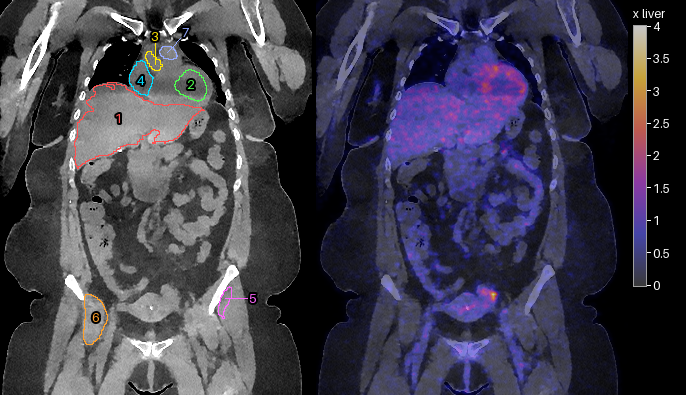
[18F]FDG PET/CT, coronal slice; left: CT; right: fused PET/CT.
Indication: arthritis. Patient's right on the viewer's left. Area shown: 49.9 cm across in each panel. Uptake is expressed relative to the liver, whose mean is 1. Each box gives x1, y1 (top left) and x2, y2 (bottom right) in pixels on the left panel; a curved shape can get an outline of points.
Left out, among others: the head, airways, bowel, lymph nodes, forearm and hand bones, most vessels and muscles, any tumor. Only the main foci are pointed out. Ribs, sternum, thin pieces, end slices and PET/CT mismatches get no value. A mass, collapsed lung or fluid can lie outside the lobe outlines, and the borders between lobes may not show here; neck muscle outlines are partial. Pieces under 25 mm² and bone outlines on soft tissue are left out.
The plane lies in the middle of the trunk.
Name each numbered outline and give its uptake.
1: liver, mean uptake on this slice 1.0 times the whole liver's mean
2: left ventricle, about 1.2 x liver
3: aorta
4: right atrium, about 0.8 x liver
5: left gluteus minimus, about 0.2 x liver
6: right iliopsoas muscle, about 0.2 x liver
7: pulmonary artery, about 0.8 x liver
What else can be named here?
Bladder: x1=145 y1=331 x2=154 y2=339
Middle lobe of the right lung: x1=89 y1=61 x2=131 y2=88; about 0.2 x liver
Upper lobe of the left lung: outline 180,40 191,41 199,45 211,59 215,73 220,79 220,88 225,96 224,103 217,99 218,92 215,81 205,69 185,53 180,46; about 0.2 x liver
Upper lobe of the right lung: x1=99 y1=40 x2=139 y2=61; about 0.2 x liver
Pancreas: x1=128 y1=142 x2=182 y2=176; about 0.6 x liver
Stomach with its contents: x1=189 y1=111 x2=209 y2=136; about 0.4 x liver
Heart muscle: outline 178,65 195,65 208,76 212,90 203,105 181,101 169,93 166,77 169,74 169,70; about 1.7 x liver
Right ventricle: x1=148 y1=76 x2=179 y2=104; about 1.0 x liver
Top of the right ventricular outflow tract or start of the pulmonary artery: x1=163 y1=57 x2=180 y2=68; about 1.1 x liver
Left external iliac artery: x1=185 y1=301 x2=189 y2=311
Right external iliac or femoral artery: x1=108 y1=304 x2=114 y2=320
Left external iliac or femoral vein: x1=183 y1=312 x2=194 y2=341; about 0.7 x liver
Right external iliac or femoral vein: x1=104 y1=315 x2=115 y2=346; about 0.9 x liver
Portal or splenic vein: x1=143 y1=130 x2=158 y2=141
Left gluteus medius: x1=224 y1=281 x2=245 y2=323; about 0.2 x liver
Right gluteus minimus: x1=70 y1=294 x2=73 y2=298
Left iliopsoas muscle: x1=188 y1=271 x2=223 y2=349; about 0.3 x liver
Left iliac bone: outline 229,265 235,265 237,274 225,285 219,300 213,306 211,313 208,313 208,306 222,283; about 0.5 x liver
Left pubis: x1=152 y1=339 x2=171 y2=356; about 0.7 x liver
Right iliac bone: x1=65 y1=274 x2=83 y2=299; about 0.5 x liver
Right pubis: x1=132 y1=340 x2=150 y2=355; about 0.8 x liver
Left clavicle: outline 189,10 192,11 191,15 183,20 170,34 166,29 165,21 169,21; about 0.6 x liver
Right clavicle: outline 112,11 141,21 142,28 139,34 135,33 120,20 115,19 110,13; about 0.6 x liver
Left femur: x1=221 y1=392 x2=224 y2=394
Left humerus: x1=240 y1=0 x2=263 y2=44; about 0.4 x liver
Right humerus: outline 55,1 59,1 60,5 48,32 45,49 28,80 21,88 21,76 23,75 30,50 44,26 48,23 51,15 51,5; about 0.3 x liver
Sternum: x1=145 y1=31 x2=165 y2=34
Right ribs: x1=103 y1=44 x2=109 y2=49 and x1=93 y1=61 x2=96 y2=68 and x1=84 y1=76 x2=89 y2=85 and x1=80 y1=91 x2=84 y2=99 and x1=74 y1=110 x2=79 y2=118 and x1=69 y1=129 x2=74 y2=139 and x1=69 y1=157 x2=73 y2=170
Left ribs: x1=200 y1=44 x2=207 y2=50 and x1=212 y1=57 x2=217 y2=65 and x1=219 y1=72 x2=224 y2=83 and x1=225 y1=89 x2=229 y2=99 and x1=229 y1=107 x2=234 y2=118 and x1=233 y1=129 x2=238 y2=139 and x1=237 y1=155 x2=240 y2=166 and x1=233 y1=179 x2=240 y2=189
There is increased uptake outside the named organs at x1=174 y1=291 x2=180 y2=299 (up to 3.9 x liver).